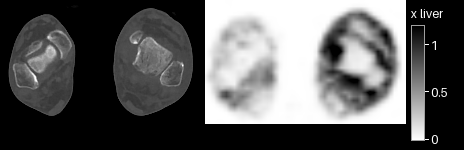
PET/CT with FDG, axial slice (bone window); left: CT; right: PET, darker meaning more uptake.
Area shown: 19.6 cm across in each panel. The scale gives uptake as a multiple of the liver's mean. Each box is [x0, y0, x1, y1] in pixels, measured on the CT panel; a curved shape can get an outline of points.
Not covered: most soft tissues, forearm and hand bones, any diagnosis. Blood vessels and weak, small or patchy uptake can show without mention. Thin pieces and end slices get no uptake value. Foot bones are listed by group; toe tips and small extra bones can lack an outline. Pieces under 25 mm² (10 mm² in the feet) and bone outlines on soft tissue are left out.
Ankle or foot level.
| Structure | Location | Uptake |
|---|---|---|
| left fibula | [159, 59, 183, 86] | mean uptake 0.2 times the liver's outside the focus |
| right fibula | [14, 61, 39, 88] | mean uptake 0.1 times the liver's |
| left tibia | [129, 30, 145, 48] | - |
| right tibia | outline 55,29 68,36 71,46 66,54 62,58 58,57 55,47 44,42 30,51 24,60 21,53 33,41 | mean uptake 0.2 times the liver's |
| left tarsal bones | [133, 35, 172, 77] | mean uptake 0.1 times the liver's |
| right tarsal bones | [26, 43, 59, 75] | mean uptake 0.1 times the liver's |
Increased uptake in the left ankle or foot, next to the left tarsal bones covers [117, 20, 173, 104] (peak above 1.2 times the liver's mean, the top of the scale). There is a focus of increased uptake at the edge of the left fibula (peak uptake 1.1 times the liver's mean), at [163, 43, 187, 73]. A focus of increased uptake lies in the left ankle or foot, next to the left fibula, at [178, 80, 185, 87]; peak uptake 1.0 times the liver's mean. Blood vessels and other physiologic uptake can look like this, as can disease.